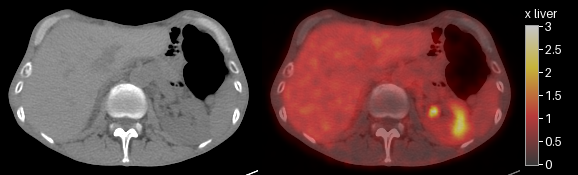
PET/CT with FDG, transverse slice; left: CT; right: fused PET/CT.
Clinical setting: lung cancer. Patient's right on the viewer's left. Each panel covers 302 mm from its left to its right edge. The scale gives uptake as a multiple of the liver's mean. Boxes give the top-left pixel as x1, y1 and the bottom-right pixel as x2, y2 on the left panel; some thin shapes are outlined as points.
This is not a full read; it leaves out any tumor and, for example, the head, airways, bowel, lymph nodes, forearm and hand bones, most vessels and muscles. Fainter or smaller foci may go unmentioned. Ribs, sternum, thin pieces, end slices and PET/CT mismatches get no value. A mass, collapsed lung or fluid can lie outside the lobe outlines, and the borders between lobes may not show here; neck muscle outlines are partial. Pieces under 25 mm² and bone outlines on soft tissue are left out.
Abdominal level.
Outlined structures:
Left kidney: x1=163 y1=101 x2=203 y2=131; about 1.2 x liver
Liver: x1=25 y1=25 x2=168 y2=139; mean uptake on this slice 1.0 times the whole liver's mean
Pancreas: x1=158 y1=64 x2=166 y2=76
Spleen: x1=208 y1=85 x2=232 y2=134; about 0.8 x liver
Stomach with its contents: x1=159 y1=49 x2=182 y2=71; about 0.6 x liver
Aorta: x1=130 y1=67 x2=150 y2=86; about 0.9 x liver
IVC: x1=104 y1=72 x2=116 y2=82
Left paraspinal muscles: x1=130 y1=136 x2=184 y2=164; about 0.3 x liver
Right paraspinal muscles: x1=68 y1=136 x2=121 y2=163; about 0.4 x liver
Left psoas muscle: x1=148 y1=108 x2=155 y2=124
Right psoas muscle: x1=96 y1=111 x2=103 y2=124
Vertebrae (parts of two levels): x1=110 y1=85 x2=142 y2=96 and outline 117,129 125,132 132,129 136,134 136,136 131,136 128,140 126,161 123,161 125,154 122,138 114,134
Right ribs: x1=21 y1=64 x2=30 y2=75 and x1=15 y1=82 x2=21 y2=92 and x1=18 y1=108 x2=23 y2=120 and x1=42 y1=134 x2=52 y2=142
Left ribs: x1=235 y1=82 x2=240 y2=90 and x1=233 y1=110 x2=238 y2=122 and x1=199 y1=140 x2=209 y2=147
On PET there is increased uptake at x1=168 y1=108 x2=174 y2=115 and x1=193 y1=113 x2=202 y2=133, in or next to the left kidney (highest among them: up to 2.9 x liver).